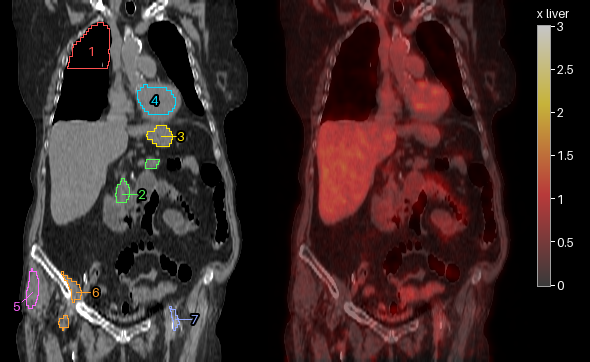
18F-FDG PET/CT, coronal view; CT on the left, PET fused with CT on the right.
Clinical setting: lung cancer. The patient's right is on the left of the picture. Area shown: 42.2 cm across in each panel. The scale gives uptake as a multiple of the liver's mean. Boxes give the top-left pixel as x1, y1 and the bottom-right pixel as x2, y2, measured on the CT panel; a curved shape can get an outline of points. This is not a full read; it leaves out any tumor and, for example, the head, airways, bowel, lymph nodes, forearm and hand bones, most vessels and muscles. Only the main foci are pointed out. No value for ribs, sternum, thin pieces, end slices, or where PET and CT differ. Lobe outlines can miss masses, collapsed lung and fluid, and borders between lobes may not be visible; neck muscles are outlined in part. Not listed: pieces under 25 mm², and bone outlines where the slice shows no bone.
The plane lies in the middle of the trunk.
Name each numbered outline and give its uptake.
1: right upper lobe, mean uptake 0.2 times the liver's
2: pancreas, mean uptake 0.6 times the liver's
3: stomach, mean uptake 0.6 times the liver's
4: left ventricle, mean uptake 0.9 times the liver's
5: right gluteus medius, mean uptake 0.4 times the liver's
6: right iliopsoas, mean uptake 0.4 times the liver's
7: left femoral artery
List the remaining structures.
Urinary bladder: x1=122 y1=318 x2=131 y2=320
Liver: x1=49 y1=122 x2=155 y2=224; here 1.1 times the whole liver's mean
Right lower lobe: x1=53 y1=87 x2=101 y2=121; mean uptake 0.3 times the liver's
Right middle lobe: x1=62 y1=69 x2=108 y2=105; mean uptake 0.2 times the liver's
Left upper lobe: x1=148 y1=22 x2=202 y2=114; mean uptake 0.2 times the liver's
Myocardium: outline 149,81 166,81 167,84 173,84 178,90 181,105 175,118 172,118 171,121 146,121 145,118 141,118 137,103 148,115 168,115 176,105 176,97 171,89 167,89 166,86 148,86
Right atrium: x1=107 y1=81 x2=133 y2=114; mean uptake 0.7 times the liver's
Aorta: x1=122 y1=37 x2=144 y2=89; mean uptake 0.8 times the liver's
Right iliac artery: x1=83 y1=275 x2=86 y2=283
Left femoral vein: x1=164 y1=309 x2=172 y2=333
Right external iliac vein: x1=83 y1=281 x2=89 y2=295
Inferior vena cava: x1=107 y1=109 x2=126 y2=130; mean uptake 0.7 times the liver's
Portal and splenic vein: x1=138 y1=159 x2=144 y2=164
Pulmonary artery: x1=136 y1=56 x2=155 y2=77; mean uptake 0.7 times the liver's
Right gluteus minimus: x1=36 y1=262 x2=51 y2=299; mean uptake 0.3 times the liver's
Left iliopsoas: x1=186 y1=284 x2=199 y2=311
Left pubic bone: x1=124 y1=321 x2=150 y2=339
Left ilium: x1=204 y1=268 x2=213 y2=283
Right acetabulum and pubic bone: outline 76,303 84,303 88,309 92,309 105,321 109,321 113,328 118,328 119,331 122,331 122,339 116,339 112,333 105,330 100,324 93,324 92,320 83,317 79,311 76,311; mean uptake 0.4 times the liver's
Right ilium: outline 34,243 39,247 49,264 53,265 58,274 62,275 66,281 70,293 68,299 62,292 58,281 51,277 41,261 37,261 31,255; mean uptake 0.4 times the liver's
Left clavicle: x1=144 y1=0 x2=166 y2=18
Right clavicle: x1=91 y1=0 x2=109 y2=15
Right ribs: x1=78 y1=31 x2=84 y2=36 and x1=62 y1=56 x2=66 y2=65 and x1=59 y1=72 x2=62 y2=77 and x1=57 y1=84 x2=60 y2=89 and x1=54 y1=97 x2=58 y2=105 and x1=50 y1=112 x2=52 y2=124 and x1=45 y1=140 x2=47 y2=146
Left ribs: x1=158 y1=16 x2=165 y2=21 and x1=178 y1=28 x2=181 y2=33 and x1=185 y1=41 x2=190 y2=46 and x1=189 y1=56 x2=193 y2=65 and x1=192 y1=72 x2=196 y2=80 and x1=195 y1=87 x2=200 y2=96 and x1=202 y1=100 x2=207 y2=108 and x1=210 y1=122 x2=213 y2=130